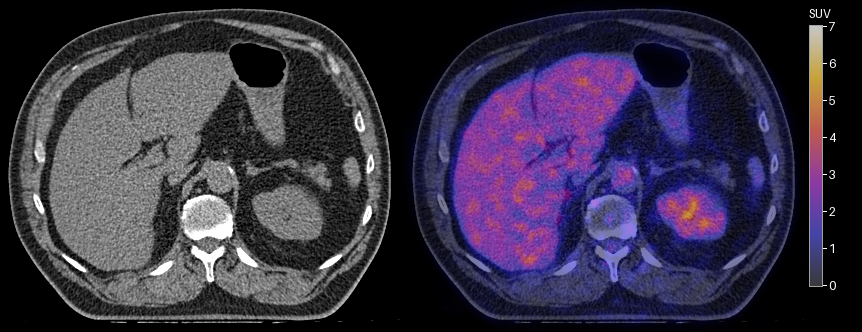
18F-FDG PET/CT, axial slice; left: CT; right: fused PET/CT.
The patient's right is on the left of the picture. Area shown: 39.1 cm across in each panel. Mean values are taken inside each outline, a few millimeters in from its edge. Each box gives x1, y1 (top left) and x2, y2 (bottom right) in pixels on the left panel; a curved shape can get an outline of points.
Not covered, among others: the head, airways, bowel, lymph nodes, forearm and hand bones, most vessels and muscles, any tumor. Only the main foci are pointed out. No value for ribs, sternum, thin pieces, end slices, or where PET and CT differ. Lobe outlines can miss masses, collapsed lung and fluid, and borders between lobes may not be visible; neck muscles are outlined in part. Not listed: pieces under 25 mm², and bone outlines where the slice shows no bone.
Abdomen.
Left adrenal gland at x1=246 y1=162 x2=268 y2=174. The left kidney is at x1=252 y1=185 x2=322 y2=239, SUVmean 3.1, similar to the liver. Liver, x1=49 y1=51 x2=233 y2=270, SUVmean 2.7. Pancreas at x1=303 y1=163 x2=328 y2=185. The spleen is at x1=344 y1=158 x2=360 y2=185. The stomach is at x1=227 y1=40 x2=288 y2=145, SUVmean 0.6, well below the liver. Aorta x1=207 y1=165 x2=234 y2=193: SUVmean 2.3, similar to the liver. Inferior vena cava, x1=167 y1=166 x2=189 y2=184, SUVmean 1.7, below the liver. Portal and splenic vein, x1=123 y1=151 x2=165 y2=174 and x1=283 y1=158 x2=299 y2=168, SUVmean 2.1, below the liver. The left deep back muscles are at x1=217 y1=258 x2=305 y2=301, SUVmean 0.7. Right deep back muscles x1=110 y1=262 x2=202 y2=301: SUVmean 0.7. Vertebrae (parts of two levels): x1=184 y1=195 x2=217 y2=208 and outline 229,217 231,218 231,233 223,237 206,234 199,239 194,239 189,236 195,232 213,231 223,225 and x1=192 y1=246 x2=196 y2=253 and x1=195 y1=249 x2=222 y2=281. Right ribs: x1=35 y1=151 x2=43 y2=161 and x1=33 y1=194 x2=43 y2=211 and x1=63 y1=254 x2=85 y2=270 and x1=150 y1=261 x2=173 y2=274. The left ribs are at x1=355 y1=111 x2=363 y2=130 and x1=367 y1=154 x2=373 y2=171 and x1=363 y1=206 x2=371 y2=222 and x1=236 y1=247 x2=257 y2=267 and x1=321 y1=254 x2=340 y2=267.
On PET there is increased uptake at x1=278 y1=200 x2=293 y2=219 and x1=297 y1=220 x2=303 y2=226, in or next to the left kidney (brightest of these: peak SUV 5.3 in this picture).